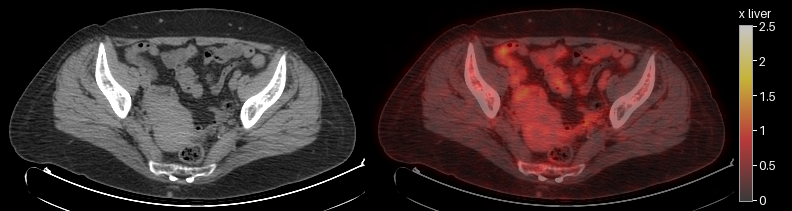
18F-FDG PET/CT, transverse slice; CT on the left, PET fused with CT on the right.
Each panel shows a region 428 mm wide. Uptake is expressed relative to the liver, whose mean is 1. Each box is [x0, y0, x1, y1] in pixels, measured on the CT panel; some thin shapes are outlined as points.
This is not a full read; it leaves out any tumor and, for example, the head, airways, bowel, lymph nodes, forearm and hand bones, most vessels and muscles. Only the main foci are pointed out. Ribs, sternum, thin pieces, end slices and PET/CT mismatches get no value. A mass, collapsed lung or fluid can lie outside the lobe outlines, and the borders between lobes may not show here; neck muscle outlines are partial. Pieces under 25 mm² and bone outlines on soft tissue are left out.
Pelvic level.
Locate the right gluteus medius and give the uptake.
Outline 75,53 82,54 77,69 79,87 114,124 58,106 56,92 60,74 67,59; mean uptake 0.3 times the liver's.
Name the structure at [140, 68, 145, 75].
Right external iliac artery.
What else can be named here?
Right gluteus maximus: outline 58,108 70,111 126,140 141,155 148,172 140,173 109,151 63,130 57,122; mean uptake 0.3 times the liver's
Left gluteus minimus: outline 290,61 301,67 297,89 287,102 265,116 265,110 287,85 286,70; mean uptake 0.3 times the liver's
Right ilium: [96, 43, 130, 117]; mean uptake 0.7 times the liver's
Left gluteus medius: [255, 69, 318, 135]; mean uptake 0.3 times the liver's
Left external iliac artery: [233, 71, 240, 77]
Left ilium: outline 283,55 285,78 280,95 251,126 245,127 241,119 243,105 272,81; mean uptake 0.5 times the liver's
Left gluteus maximus: outline 304,129 313,130 312,138 296,149 256,158 228,173 217,171 231,155 251,142; mean uptake 0.3 times the liver's
Left iliopsoas: outline 276,55 280,58 279,62 268,83 248,98 240,96 234,85 235,80 240,76 256,76 267,68; mean uptake 0.3 times the liver's
Right iliopsoas: [106, 47, 139, 92]; mean uptake 0.3 times the liver's
Sacrum: [149, 161, 215, 181]; mean uptake 0.7 times the liver's
Right gluteus minimus: outline 91,47 94,48 93,77 109,104 109,110 96,101 81,81 80,65 86,51; mean uptake 0.4 times the liver's
Right external iliac vein: [141, 76, 149, 87]
Left external iliac vein: [228, 78, 235, 90]